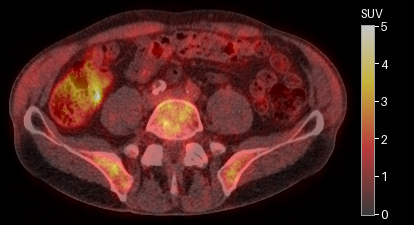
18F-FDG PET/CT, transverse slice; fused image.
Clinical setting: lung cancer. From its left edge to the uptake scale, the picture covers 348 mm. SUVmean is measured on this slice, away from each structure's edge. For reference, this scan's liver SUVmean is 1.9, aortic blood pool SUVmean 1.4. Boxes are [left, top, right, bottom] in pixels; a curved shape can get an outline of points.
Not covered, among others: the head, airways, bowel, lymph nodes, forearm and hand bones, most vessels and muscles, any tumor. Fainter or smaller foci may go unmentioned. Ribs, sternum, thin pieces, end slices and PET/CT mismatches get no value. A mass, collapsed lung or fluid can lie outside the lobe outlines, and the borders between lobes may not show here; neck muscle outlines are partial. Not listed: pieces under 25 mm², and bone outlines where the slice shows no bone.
Pelvis.
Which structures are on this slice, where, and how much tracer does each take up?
Left iliac artery at [186, 82, 200, 96]. Right iliac artery: [150, 81, 165, 93]. Left iliac vein at [159, 88, 195, 103]. Right iliac vein at [141, 93, 157, 109]. The left paraspinal muscles are at [184, 170, 220, 209], mean SUV 0.7. Right paraspinal muscles [132, 168, 169, 210]: mean SUV 0.6. Left gluteus medius [241, 139, 309, 181]: mean SUV 0.7. The right gluteus medius is at outline 35,136 94,167 105,178 105,183 95,183 50,163 33,143, mean SUV 0.6. Left psoas muscle [207, 90, 249, 132]: mean SUV 0.8. Left iliopsoas muscle at [241, 136, 277, 147]. The right psoas muscle is at [102, 88, 141, 132], mean SUV 0.8. Right iliacus muscle, [58, 134, 106, 149], mean SUV 0.6. The left iliac bone is at outline 315,110 322,113 322,129 255,158 241,171 234,189 228,195 224,193 218,171 233,154 286,141, mean SUV 1.7. The right iliac bone is at outline 30,105 38,108 49,129 67,144 85,151 114,153 132,176 125,200 118,197 106,176 94,164 53,143 41,133 27,129 24,114, mean SUV 1.9. Sacrum at [140, 144, 161, 162] and [187, 142, 207, 160] and [124, 144, 138, 157] and [210, 142, 223, 153]. The vertebra is at [147, 99, 201, 140] and [147, 151, 161, 164] and [186, 151, 201, 166] and [172, 176, 177, 190], mean SUV 2.4.
There is increased uptake outside the named organs at [93, 90, 99, 99] (SUV up to 4.9 here).